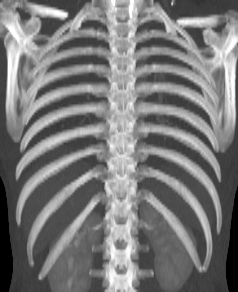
Thick-slab coronal CT projection of the posterior ribs.
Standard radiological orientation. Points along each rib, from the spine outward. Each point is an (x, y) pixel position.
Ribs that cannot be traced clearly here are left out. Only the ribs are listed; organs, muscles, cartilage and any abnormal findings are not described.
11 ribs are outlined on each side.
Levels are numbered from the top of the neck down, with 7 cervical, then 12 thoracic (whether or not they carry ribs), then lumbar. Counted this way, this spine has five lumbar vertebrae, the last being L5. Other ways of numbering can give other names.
Right 1st rib: (93, 8)
Right 2nd rib: (93, 17)
Right 3rd rib: (93, 32)
Right 4th rib: (92, 50) (72, 51)
Right 5th rib: (92, 67) (71, 71) (51, 76)
Right 6th rib: (92, 88) (71, 90) (51, 96)
Right 7th rib: (92, 108) (71, 110) (50, 119)
Right 8th rib: (92, 130) (71, 135) (50, 143)
Right 9th rib: (92, 149) (71, 159) (50, 170)
Right 10th rib: (92, 174) (71, 189) (50, 207)
Right 11th rib: (92, 203) (71, 232) (49, 260)
Left 1st rib: (151, 8)
Left 2nd rib: (151, 18) (193, 42)
Left 3rd rib: (151, 34)
Left 4th rib: (151, 50) (172, 52)
Left 5th rib: (151, 68) (171, 69) (192, 76)
Left 6th rib: (151, 87) (171, 88) (192, 96)
Left 7th rib: (150, 108) (171, 110) (192, 119)
Left 8th rib: (150, 128) (171, 131) (192, 142)
Left 9th rib: (150, 150) (171, 155) (192, 168)
Left 10th rib: (150, 171) (171, 182) (192, 201)
Left 11th rib: (150, 198) (171, 219) (191, 248)